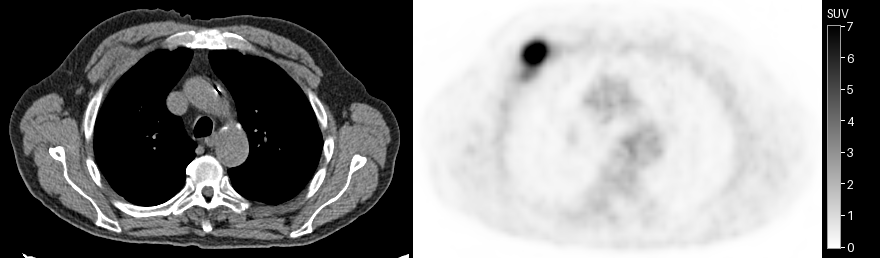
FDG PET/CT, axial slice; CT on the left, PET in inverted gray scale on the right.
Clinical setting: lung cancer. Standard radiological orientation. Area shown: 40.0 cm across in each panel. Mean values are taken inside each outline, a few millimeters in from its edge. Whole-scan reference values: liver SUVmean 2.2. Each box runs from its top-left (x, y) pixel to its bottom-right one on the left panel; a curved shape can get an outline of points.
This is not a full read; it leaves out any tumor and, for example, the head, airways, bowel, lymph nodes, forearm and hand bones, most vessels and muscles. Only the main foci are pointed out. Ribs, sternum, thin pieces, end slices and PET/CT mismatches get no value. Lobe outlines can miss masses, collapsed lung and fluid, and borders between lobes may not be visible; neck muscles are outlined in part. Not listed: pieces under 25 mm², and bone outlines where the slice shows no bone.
Chest.
Left lower lobe (228, 169) to (307, 204): SUVmean about 0.3, well below the liver. The left upper lobe is at (210, 51) to (321, 178), SUVmean about 0.4, well below the liver. Right upper lobe (94, 49) to (195, 205): SUVmean about 0.4, well below the liver. Aorta (216, 123) to (249, 167) and (185, 77) to (229, 114): SUVmean about 1.9, similar to the liver. The left deep back muscles are at (213, 208) to (244, 227), SUVmean about 0.8. Right deep back muscles (171, 208) to (201, 227): SUVmean about 1.1. Left scapula at outline (355, 155) (364, 157) (365, 162) (351, 174) (344, 191) (317, 212) (309, 232) (292, 236) (292, 232) (301, 228) (319, 207) (335, 197) (345, 186). The right scapula is at outline (58, 146) (64, 151) (68, 178) (106, 217) (117, 223) (119, 230) (96, 222) (97, 211) (93, 204) (69, 183) (64, 175) (63, 164) (50, 154) (50, 148), SUVmean about 0.8. Sternum at (189, 30) to (227, 48). The vertebrae (parts of two levels) are at (188, 155) to (218, 178) and outline (217, 165) (221, 168) (218, 190) (242, 203) (244, 210) (236, 211) (224, 204) (209, 208) (193, 204) (174, 213) (176, 206) (196, 191) (197, 185) (216, 173) and (203, 220) to (210, 230), SUVmean about 1.1. The right ribs are at (85, 92) to (101, 137) and (88, 160) to (101, 187) and outline (188, 179) (193, 185) (191, 192) (167, 214) (134, 216) (116, 204) (139, 208) (161, 205) (176, 196). Left ribs: (310, 94) to (326, 127) and (325, 140) to (332, 161) and (307, 169) to (324, 198) and (221, 177) to (248, 207).
There is a focus of increased uptake in the chest, right of the midline, next to the right upper lobe (peak over SUV 7, where the scale ends), at (107, 39) to (138, 79).